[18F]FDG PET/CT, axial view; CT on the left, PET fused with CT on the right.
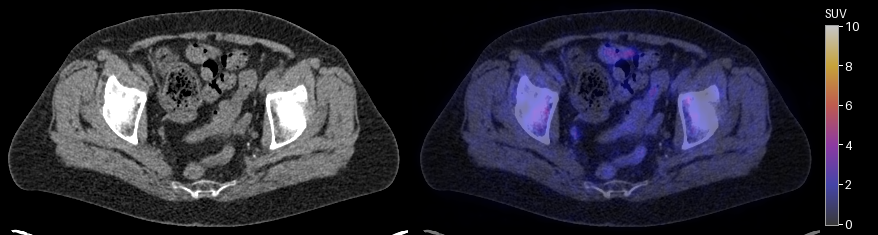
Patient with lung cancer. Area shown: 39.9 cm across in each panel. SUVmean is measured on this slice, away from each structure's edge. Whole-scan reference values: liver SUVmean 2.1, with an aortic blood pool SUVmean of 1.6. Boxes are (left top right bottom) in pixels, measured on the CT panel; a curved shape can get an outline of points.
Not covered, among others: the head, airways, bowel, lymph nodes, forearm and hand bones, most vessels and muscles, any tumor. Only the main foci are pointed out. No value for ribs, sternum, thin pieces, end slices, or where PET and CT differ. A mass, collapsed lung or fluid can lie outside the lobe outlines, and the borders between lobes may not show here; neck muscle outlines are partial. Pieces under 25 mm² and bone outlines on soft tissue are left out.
Pelvic level.
| Structure | Location | Uptake |
|---|---|---|
| left external iliac or femoral artery | (266 70 277 78) | - |
| right external iliac or femoral artery | (133 63 145 75) | - |
| left external iliac or femoral vein | (259 77 269 90) | - |
| right external iliac or femoral vein | (144 73 151 84) | - |
| left gluteus maximus | outline 349,140 351,153 348,161 334,173 301,179 260,195 230,193 244,180 270,168 290,160 328,153 | SUVmean 0.7 |
| right gluteus maximus | outline 59,134 87,147 112,151 151,171 165,180 175,195 169,198 158,196 109,173 65,163 56,149 | SUVmean 0.7 |
| left gluteus medius | (310 83 351 150) | SUVmean 1.0 |
| right gluteus medius | (53 76 86 139) | SUVmean 0.8 |
| left gluteus minimus | outline 323,80 329,85 325,121 314,136 296,146 315,116 319,83 | SUVmean 0.9 |
| right gluteus minimus | (81 77 111 133) | SUVmean 1.1 |
| left iliopsoas | (267 60 312 89) | SUVmean 1.0 |
| right iliopsoas | (104 56 143 87) | SUVmean 1.2 |
| left ilium and acetabulum | (266 85 306 149) | SUVmean 1.7 |
| right ilium and acetabulum | (104 76 146 144) | SUVmean 2.0 |
| sacrum | (172 180 235 196) | SUVmean 0.7 |